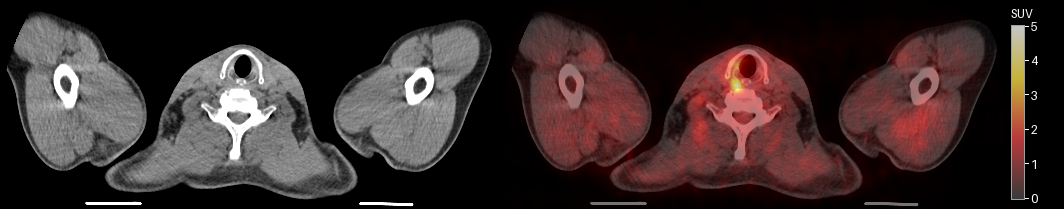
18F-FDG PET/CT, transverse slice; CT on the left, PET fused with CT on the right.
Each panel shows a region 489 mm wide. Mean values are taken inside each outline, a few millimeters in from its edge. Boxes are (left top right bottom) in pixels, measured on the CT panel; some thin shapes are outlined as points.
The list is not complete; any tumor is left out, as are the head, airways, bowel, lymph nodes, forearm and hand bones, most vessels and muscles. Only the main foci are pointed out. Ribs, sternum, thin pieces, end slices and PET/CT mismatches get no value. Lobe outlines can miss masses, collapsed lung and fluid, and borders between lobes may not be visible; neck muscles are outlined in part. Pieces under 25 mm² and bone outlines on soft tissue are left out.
The slice passes through the lower neck.
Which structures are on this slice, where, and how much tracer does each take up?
On this slice:
Left thyroid lobe: (265 75 269 86)
Left deep back muscles (part): (245 131 270 159); SUVmean about 0.8
Right deep back muscles (part): (197 126 228 157); SUVmean about 0.8
Left humerus: (405 67 433 105); SUVmean about 0.7
Right humerus: (54 64 78 108); SUVmean about 0.7
Cervical vertebrae (parts of two levels): (230 90 248 96) and outline 223,94 235,104 243,104 254,97 258,110 270,105 275,107 268,118 255,122 240,134 237,158 230,158 233,137 229,128 218,119 210,118 201,106 208,104 222,108 219,99; SUVmean about 1.2
A focus of increased uptake lies in the lower neck, near the midline, next to the spine, at (225 78 236 91); peak over SUV 5, where the scale ends.